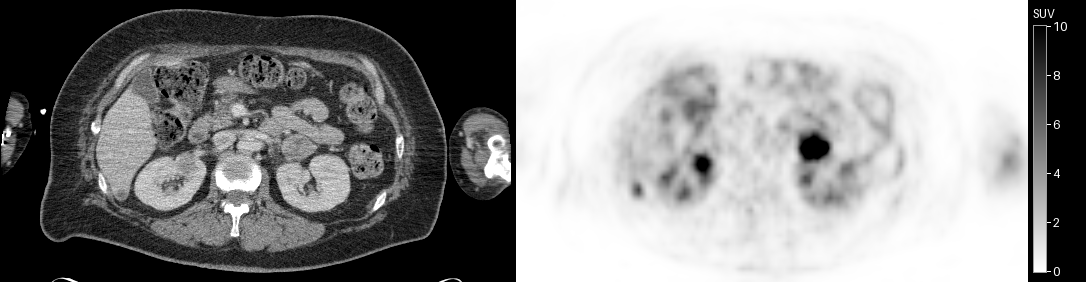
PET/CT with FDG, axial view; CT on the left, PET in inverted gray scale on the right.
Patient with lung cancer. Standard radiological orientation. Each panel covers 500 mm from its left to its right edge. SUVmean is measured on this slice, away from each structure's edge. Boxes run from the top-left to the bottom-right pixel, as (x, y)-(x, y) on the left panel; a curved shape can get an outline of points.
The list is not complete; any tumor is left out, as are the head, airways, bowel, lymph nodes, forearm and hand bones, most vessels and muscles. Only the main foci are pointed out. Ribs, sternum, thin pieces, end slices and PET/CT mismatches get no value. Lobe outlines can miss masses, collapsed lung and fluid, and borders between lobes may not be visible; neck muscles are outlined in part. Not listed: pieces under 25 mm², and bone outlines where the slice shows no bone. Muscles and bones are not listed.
The slice passes through the abdomen.
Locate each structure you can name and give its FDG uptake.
Gallbladder: (132, 70)-(160, 106). Left kidney (277, 154)-(350, 210): SUVmean about 3.8, above the liver. Right kidney (135, 153)-(205, 209): SUVmean about 4.8, well above the liver. The liver is at (97, 85)-(157, 200) and (155, 57)-(183, 67), SUVmean about 2.1 outside the foci. Pancreas, (204, 93)-(243, 129), SUVmean about 1.9, similar to the liver. Stomach, (215, 76)-(251, 92), SUVmean about 1.9, similar to the liver. The aorta is at (237, 136)-(257, 153), SUVmean about 2.1, similar to the liver. The inferior vena cava is at (212, 130)-(231, 144). Portal and splenic vein at (232, 104)-(247, 117).
On PET there is increased uptake at (281, 121)-(315, 187), (306, 186)-(327, 203) and (323, 161)-(337, 178), in or next to the left kidney (brightest of these: peak over SUV 10, where the scale ends). On PET there is increased uptake at (142, 164)-(161, 188), (159, 180)-(175, 201) and (170, 148)-(197, 187), in or next to the right kidney (brightest of these: peak over SUV 10, where the scale ends).
Focal uptake over the liver, at (116, 183)-(126, 196): peak SUV 7.4 in this picture. There is a focus of increased uptake at the edge of the liver (peak SUV 5.0 in this picture), at (146, 110)-(154, 122). There is a focus of increased uptake at the edge of the gallbladder (peak SUV 4.6 in this picture), at (150, 77)-(166, 96). There is a focus of increased uptake at the level of the abdomen, 25 cm left of the midline (peak SUV 4.5 in this picture), at (489, 157)-(495, 165).
There is also increased uptake at (165, 85)-(199, 135) and (171, 68)-(185, 73) (highest among them: peak SUV 6.3 in this picture).